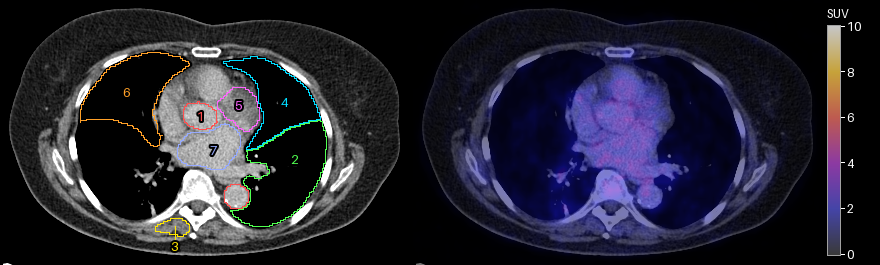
PET/CT with FDG, axial slice; CT on the left, PET fused with CT on the right.
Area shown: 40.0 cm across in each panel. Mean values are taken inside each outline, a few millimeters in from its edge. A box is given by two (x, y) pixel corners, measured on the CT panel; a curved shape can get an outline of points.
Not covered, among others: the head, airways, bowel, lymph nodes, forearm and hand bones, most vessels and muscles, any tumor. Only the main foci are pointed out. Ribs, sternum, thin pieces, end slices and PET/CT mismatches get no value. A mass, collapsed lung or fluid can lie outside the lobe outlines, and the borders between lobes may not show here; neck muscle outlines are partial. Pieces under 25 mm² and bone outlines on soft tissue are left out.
The slice passes through the chest.
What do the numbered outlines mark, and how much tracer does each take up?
1: aorta, SUVmean about 2.4
2: left lower lobe, SUVmean about 0.8
3: right deep back muscles, SUVmean about 1.1
4: left upper lobe, SUVmean about 0.5
5: myocardium, SUVmean about 1.9
6: right middle lobe, SUVmean about 0.6
7: left atrium, SUVmean about 2.5
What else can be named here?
Right lower lobe: (76, 120)-(185, 219); SUVmean about 0.9
Right atrium: (155, 86)-(182, 135); SUVmean about 2.1
Left ventricle: (217, 110)-(234, 125)
Right ventricle: (184, 66)-(232, 102); SUVmean about 2.1
Left deep back muscles: (201, 220)-(239, 240); SUVmean about 1.1
Left scapula: (331, 165)-(352, 189)
Right scapula: (53, 150)-(72, 183)
Sternum: (192, 47)-(220, 56)
Vertebrae (parts of two levels): (181, 170)-(216, 203) and (181, 207)-(191, 211) and (203, 209)-(214, 212) and (180, 210)-(214, 229); SUVmean about 2.1
Right ribs: (104, 55)-(125, 66) and (75, 86)-(88, 106) and (69, 138)-(77, 160) and (81, 181)-(102, 211) and (150, 195)-(182, 223)
Left ribs: (281, 64)-(309, 85) and (321, 109)-(331, 137) and (321, 160)-(331, 185) and (214, 196)-(243, 228) and (290, 203)-(311, 225)